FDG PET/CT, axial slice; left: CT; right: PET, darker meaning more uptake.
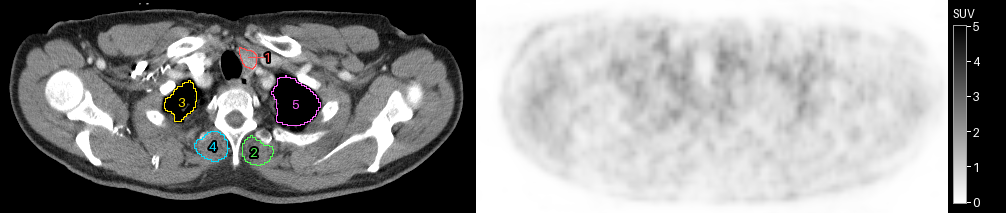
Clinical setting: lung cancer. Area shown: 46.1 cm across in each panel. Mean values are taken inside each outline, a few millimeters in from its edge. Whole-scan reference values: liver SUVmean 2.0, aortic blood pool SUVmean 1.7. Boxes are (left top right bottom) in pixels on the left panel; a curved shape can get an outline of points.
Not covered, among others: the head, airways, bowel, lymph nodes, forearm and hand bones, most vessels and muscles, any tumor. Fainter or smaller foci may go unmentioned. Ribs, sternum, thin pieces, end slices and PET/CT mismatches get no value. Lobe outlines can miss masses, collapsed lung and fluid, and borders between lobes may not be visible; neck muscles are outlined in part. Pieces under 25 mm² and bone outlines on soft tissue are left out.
Level of the thoracic inlet.
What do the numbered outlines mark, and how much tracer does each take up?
1: left thyroid lobe, SUVmean 2.0, similar to the liver
2: left deep back muscles, SUVmean 0.7
3: right upper lobe
4: right deep back muscles, SUVmean 0.7
5: left upper lobe, SUVmean 0.7, well below the liver
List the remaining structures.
Left clavicle: (260 36 301 56); SUVmean 0.8
Right clavicle: (164 37 202 58); SUVmean 1.6
Left humerus: (402 81 423 109)
Right humerus: (45 69 87 113); SUVmean 1.2
Left scapula: outline 394,91 401,93 412,115 408,120 391,126 393,142 381,157 377,169 370,170 378,152 374,136 336,149 351,135 364,131; SUVmean 0.7
Right scapula: outline 87,92 97,107 112,115 113,125 117,128 117,132 103,126 89,130 89,147 99,160 96,164 76,144 76,137 85,129 84,123 67,115 82,102; SUVmean 0.8
Vertebrae (parts of two levels): (214 91 256 164) and (256 129 270 142); SUVmean 1.1
Right ribs: (160 82 175 94) and (208 98 216 109) and (148 111 163 124)
Left ribs: (297 75 318 88) and (254 97 258 105) and (322 102 337 121) and (275 129 323 144)